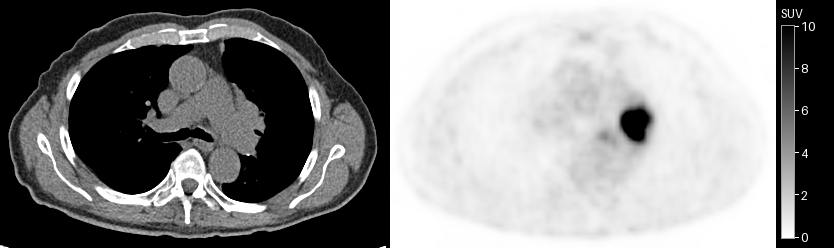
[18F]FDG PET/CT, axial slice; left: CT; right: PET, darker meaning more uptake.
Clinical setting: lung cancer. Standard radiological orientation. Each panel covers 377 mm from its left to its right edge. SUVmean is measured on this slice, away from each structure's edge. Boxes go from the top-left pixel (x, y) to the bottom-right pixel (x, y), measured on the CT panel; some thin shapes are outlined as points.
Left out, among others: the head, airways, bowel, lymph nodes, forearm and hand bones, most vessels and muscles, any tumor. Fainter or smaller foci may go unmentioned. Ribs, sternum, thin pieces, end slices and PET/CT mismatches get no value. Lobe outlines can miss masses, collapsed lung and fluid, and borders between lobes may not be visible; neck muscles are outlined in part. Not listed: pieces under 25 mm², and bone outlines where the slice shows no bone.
Thoracic level.
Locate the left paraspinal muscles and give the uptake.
At (193, 202) to (226, 223); mean SUV 0.8.
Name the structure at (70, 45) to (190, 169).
Upper lobe of the right lung, mean SUV 0.6.
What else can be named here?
Right ribs: (114, 41) to (132, 52) and (66, 74) to (79, 100) and (60, 128) to (73, 164) and outline (170, 171) (172, 184) (149, 204) (119, 203) (103, 197) (97, 189) (105, 188) (122, 195) (141, 195) (161, 183)
Vertebrae (parts of two levels): (182, 150) to (204, 172) and (176, 156) to (182, 167) and outline (177, 170) (201, 174) (204, 194) (196, 197) (194, 191) (199, 186) (199, 181) (193, 177) (185, 177) (179, 181) (181, 195) (173, 195) (166, 203) (154, 204) (160, 195) (176, 186) and (205, 199) to (215, 206) and (183, 201) to (190, 223)
Sternum: (176, 29) to (209, 43)
Left scapula: outline (335, 145) (343, 147) (342, 155) (327, 164) (321, 183) (291, 207) (290, 204) (297, 197) (309, 192) (318, 183) (330, 151)
Aorta: (170, 56) to (206, 92) and (208, 147) to (239, 183); mean SUV 1.8
Lower lobe of the right lung: (94, 144) to (179, 194); mean SUV 0.7
Right paraspinal muscles: (151, 201) to (182, 221); mean SUV 1.1
Upper lobe of the left lung: (223, 39) to (313, 173); mean SUV 0.6
Left ribs: (254, 33) to (279, 49) and (310, 90) to (319, 120) and (300, 151) to (316, 181) and outline (208, 176) (216, 188) (229, 199) (259, 205) (262, 209) (227, 210) (207, 191) (205, 181)
Right scapula: outline (39, 134) (42, 134) (48, 141) (56, 166) (62, 176) (72, 185) (84, 191) (89, 198) (75, 190) (59, 176) (51, 158) (39, 147)
Lower lobe of the left lung: (222, 156) to (298, 201); mean SUV 0.8
Pulmonary artery: (170, 78) to (249, 147); mean SUV 1.8 away from the focus
Focal uptake at the edge of the pulmonary artery, at (229, 102) to (263, 145): peak above the display maximum of SUV 10. Focal uptake in the chest, left of the midline, next to the pulmonary artery, at (210, 133) to (218, 140): SUV up to 4.7 here.